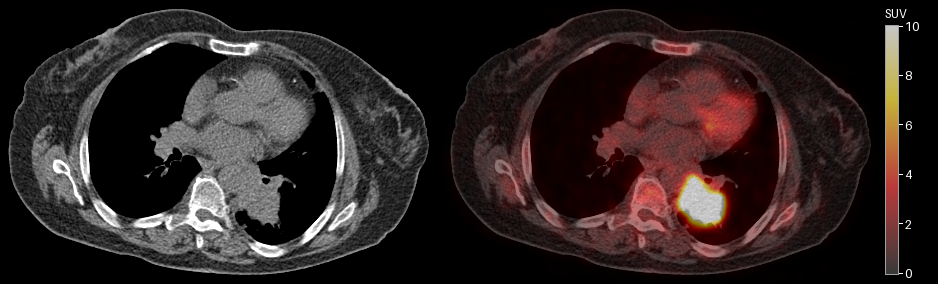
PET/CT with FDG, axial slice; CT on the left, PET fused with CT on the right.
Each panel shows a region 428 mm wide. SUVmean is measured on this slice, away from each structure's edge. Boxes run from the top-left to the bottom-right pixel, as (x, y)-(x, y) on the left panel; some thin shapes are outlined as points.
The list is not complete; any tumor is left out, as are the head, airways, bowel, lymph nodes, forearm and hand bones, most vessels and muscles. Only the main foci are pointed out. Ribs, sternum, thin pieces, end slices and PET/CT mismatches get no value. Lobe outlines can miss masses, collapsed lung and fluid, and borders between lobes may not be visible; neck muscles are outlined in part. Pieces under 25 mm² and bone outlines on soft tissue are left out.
The slice passes through the chest.
On this slice:
Lower lobe of the left lung: (247, 171)-(334, 244); mean SUV 0.7
Lower lobe of the right lung: (90, 148)-(199, 218); mean SUV 0.5
Middle lobe of the right lung: outline (200, 50) (223, 58) (204, 69) (191, 82) (183, 97) (179, 119) (160, 128) (151, 149) (132, 147) (129, 135) (132, 108) (150, 86) (168, 76) (181, 60); mean SUV 0.5
Upper lobe of the left lung: (260, 93)-(336, 175) and (303, 73)-(313, 85); mean SUV 0.6
Upper lobe of the right lung: outline (175, 43) (196, 46) (199, 52) (181, 59) (168, 75) (150, 85) (131, 108) (128, 119) (131, 147) (109, 150) (89, 159) (90, 123) (107, 86) (126, 66); mean SUV 0.4
Heart muscle: (251, 93)-(308, 145); mean SUV 2.8
Left atrium: (200, 123)-(257, 159); mean SUV 1.4
Right atrium: (184, 77)-(213, 116); mean SUV 1.7
Left ventricle: (246, 108)-(251, 119) and (281, 114)-(286, 121)
Right ventricle: (226, 66)-(285, 101); mean SUV 1.4
Aorta: (212, 94)-(242, 122) and (218, 165)-(245, 192); mean SUV 1.6
Left paraspinal muscles: (204, 233)-(242, 253); mean SUV 1.0
Right paraspinal muscles: (152, 227)-(193, 247); mean SUV 1.1
Left scapula: (329, 203)-(354, 229)
Right scapula: (53, 160)-(82, 202)
Sternum: (210, 40)-(248, 54)
Vertebrae (parts of two levels): (166, 179)-(228, 238) and (197, 234)-(202, 246); mean SUV 2.9
Right ribs: (132, 48)-(149, 61) and (80, 137)-(89, 184) and (95, 202)-(119, 226) and (135, 213)-(170, 226)
Left ribs: (335, 116)-(343, 175) and outline (329, 208) (331, 208) (330, 215) (319, 230) (310, 239) (301, 242) (304, 233) (312, 226) (312, 223) and (249, 240)-(282, 256)
Increased uptake in the chest, left of the midline, next to the lower lobe of the left lung and the aorta covers (231, 172)-(287, 229) (peak above the display maximum of SUV 10).